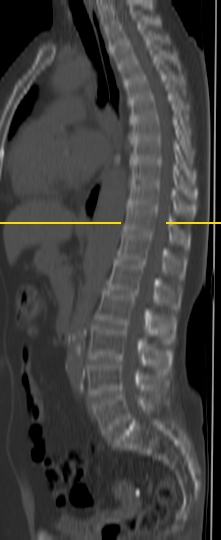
The yellow line on this side view shows where the following axial slice lies.
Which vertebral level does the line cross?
The line crosses the T11 vertebral body.
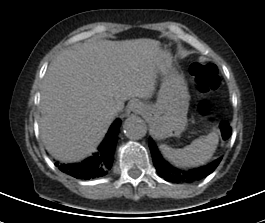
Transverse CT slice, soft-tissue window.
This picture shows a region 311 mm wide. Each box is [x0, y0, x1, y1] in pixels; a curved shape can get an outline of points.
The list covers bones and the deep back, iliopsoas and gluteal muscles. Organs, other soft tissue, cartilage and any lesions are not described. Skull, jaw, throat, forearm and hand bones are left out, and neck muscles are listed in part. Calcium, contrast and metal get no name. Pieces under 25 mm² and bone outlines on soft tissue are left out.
T11 vertebra at [114, 142, 154, 187]. The left 7th rib is at [223, 67, 229, 78]. Left 8th rib at [232, 95, 236, 106]. Left 9th rib at [231, 131, 235, 146]. Left 10th rib: [199, 173, 214, 186]. The left 11th rib is at [150, 169, 168, 183]. Right 7th rib: [39, 64, 46, 77]. The right 8th rib is at [35, 93, 38, 104]. Right 9th rib: [34, 123, 37, 137]. Right 10th rib: [45, 158, 54, 169]. The right 11th rib is at [79, 179, 107, 184]. The left deep back muscles are at [139, 185, 187, 198]. The right deep back muscles are at [84, 185, 131, 198].